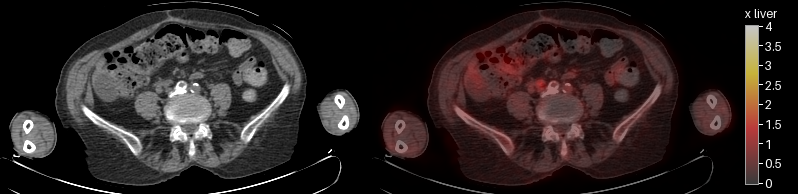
PET/CT with FDG, axial view; CT on the left, PET fused with CT on the right.
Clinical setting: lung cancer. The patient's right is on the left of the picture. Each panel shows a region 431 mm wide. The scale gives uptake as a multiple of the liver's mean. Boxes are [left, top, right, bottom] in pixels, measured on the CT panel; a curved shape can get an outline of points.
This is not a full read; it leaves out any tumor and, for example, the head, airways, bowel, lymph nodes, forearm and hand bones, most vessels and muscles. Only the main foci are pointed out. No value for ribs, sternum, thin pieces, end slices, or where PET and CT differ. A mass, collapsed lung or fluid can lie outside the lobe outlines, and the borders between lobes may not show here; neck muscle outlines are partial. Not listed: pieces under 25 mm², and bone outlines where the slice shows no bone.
Level of the iliac crests.
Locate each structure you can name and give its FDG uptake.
Liver: [93, 63, 105, 81]. Left common iliac artery at [190, 84, 199, 92]. The right common iliac artery is at [176, 81, 186, 91]. Left deep back muscles, [198, 140, 240, 165], mean uptake 0.3 times the liver's. Right deep back muscles, [141, 142, 187, 170], mean uptake 0.3 times the liver's. The right gluteus medius is at [111, 134, 121, 141]. Left psoas, [211, 85, 230, 111], mean uptake 0.3 times the liver's. The right psoas is at [135, 92, 159, 119], mean uptake 0.5 times the liver's. Left ilium at outline 285,85 288,86 288,93 284,99 255,129 251,137 244,141 241,138 244,128 275,100. The right ilium is at outline 83,107 136,137 141,146 140,151 134,154 122,138 93,122 84,113. The vertebrae (parts of two levels) are at [200, 123, 211, 137] and [170, 126, 180, 140] and [195, 129, 206, 138] and [175, 132, 186, 141] and [189, 142, 194, 154].